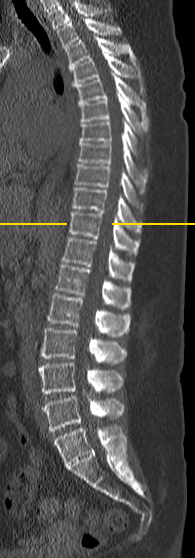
The yellow line on this side view shows where the following axial slice lies.
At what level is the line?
The slice is at T11.
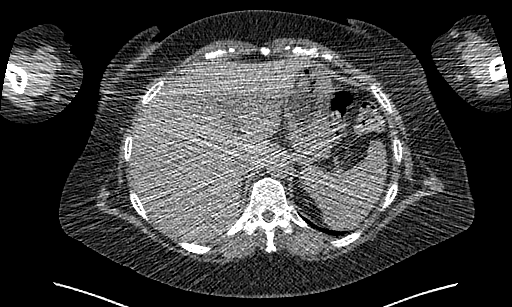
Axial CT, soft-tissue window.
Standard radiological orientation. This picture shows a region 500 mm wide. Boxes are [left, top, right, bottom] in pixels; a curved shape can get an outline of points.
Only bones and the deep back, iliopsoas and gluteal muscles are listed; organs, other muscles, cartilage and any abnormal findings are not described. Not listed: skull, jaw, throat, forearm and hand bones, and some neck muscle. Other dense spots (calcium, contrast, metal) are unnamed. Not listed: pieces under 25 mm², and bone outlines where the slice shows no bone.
[{"structure": "part of T10", "location": "[267, 232, 273, 250]"}, {"structure": "T11 vertebra", "location": "[244, 178, 292, 234]"}, {"structure": "left 7th rib", "location": "[371, 85, 390, 109]"}, {"structure": "left 8th rib", "location": "[394, 138, 400, 160]"}, {"structure": "left 9th rib", "location": "[383, 184, 396, 207]"}, {"structure": "left 10th rib", "location": "[334, 233, 359, 244]"}, {"structure": "left 11th rib", "location": "[288, 208, 308, 227]"}, {"structure": "right 7th rib", "location": "[143, 82, 162, 103]"}, {"structure": "right 8th rib", "location": "[124, 136, 131, 158]"}, {"structure": "right 9th rib", "location": "[131, 193, 145, 217]"}, {"structure": "right 10th rib", "location": "[180, 242, 208, 252]"}, {"structure": "right 11th rib", "location": "[227, 211, 248, 234]"}, {"structure": "left humerus", "location": "[488, 57, 505, 80]"}, {"structure": "right humerus", "location": "[6, 63, 27, 93]"}, {"structure": "left deep back muscles", "location": "[275, 230, 320, 255]"}, {"structure": "right deep back muscles", "location": "[221, 231, 265, 257]"}]